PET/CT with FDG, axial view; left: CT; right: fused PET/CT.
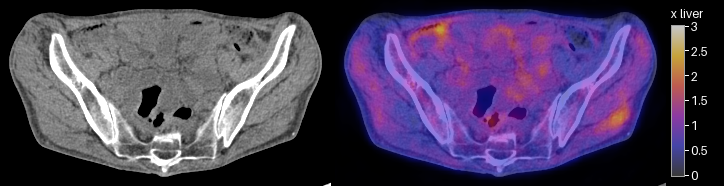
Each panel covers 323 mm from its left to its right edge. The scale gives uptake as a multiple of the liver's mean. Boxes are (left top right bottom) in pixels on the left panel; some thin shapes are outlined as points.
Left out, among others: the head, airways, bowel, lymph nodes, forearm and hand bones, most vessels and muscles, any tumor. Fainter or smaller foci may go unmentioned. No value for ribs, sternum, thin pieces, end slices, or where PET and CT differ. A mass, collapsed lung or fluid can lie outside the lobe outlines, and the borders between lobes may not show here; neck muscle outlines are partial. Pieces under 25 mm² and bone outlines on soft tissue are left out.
Pelvis.
Outlined structures:
- Right iliac artery: (102 51 110 55)
- Left iliac vein: (216 65 223 76)
- Right iliac vein: (104 56 110 74)
- Left deep back muscles: (179 163 192 168)
- Right deep back muscles: (135 160 157 170)
- Left gluteus maximus: outline 290,106 294,108 294,114 283,130 259,140 232,159 222,160 242,135 268,123; mean uptake 1.3 times the liver's
- Right gluteus maximus: outline 39,108 65,128 109,146 120,164 110,164 48,136 39,122; mean uptake 0.8 times the liver's
- Left gluteus medius: outline 309,43 314,46 315,60 308,82 266,116 247,122 256,104 295,73 302,51; mean uptake 1.1 times the liver's
- Right gluteus medius: outline 22,38 29,41 32,65 37,73 83,114 83,125 65,122 36,102 16,68 15,48; mean uptake 1.0 times the liver's
- Left gluteus minimus: outline 296,34 305,38 305,45 294,70 271,90 261,93 262,86 284,67 289,57 290,41; mean uptake 0.9 times the liver's
- Right gluteus minimus: outline 38,35 46,43 47,62 71,89 72,97 65,96 39,68 35,57 35,38; mean uptake 0.7 times the liver's
- Left iliopsoas: outline 281,23 285,28 278,35 271,56 257,74 238,80 219,67 218,57 222,52 234,52 242,61 258,54 266,47 273,29; mean uptake 0.7 times the liver's
- Right iliopsoas: outline 53,23 63,29 79,52 97,54 101,58 103,68 94,80 84,76 76,67 65,47 64,37 53,28; mean uptake 0.8 times the liver's
- Left ilium: outline 292,24 294,31 285,65 258,89 245,120 225,147 218,130 225,95 262,70 282,31; mean uptake 0.8 times the liver's
- Right ilium: outline 53,34 63,38 75,67 94,84 95,90 106,101 114,123 112,142 105,142 96,133 75,92 52,67 50,43; mean uptake 1.0 times the liver's
- Sacrum: outline 219,101 215,127 220,137 215,141 214,157 181,159 162,171 161,166 149,157 130,159 116,154 113,145 115,123 109,104 117,109 132,136 141,143 149,145 155,135 178,132 181,147 189,148 198,137 198,129 209,120; mean uptake 0.8 times the liver's
There is also increased uptake at (100 25 109 34) (peak uptake 2.4 times the liver's mean), outside the named organs.